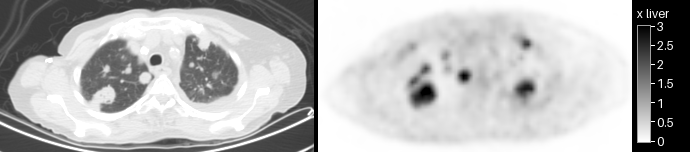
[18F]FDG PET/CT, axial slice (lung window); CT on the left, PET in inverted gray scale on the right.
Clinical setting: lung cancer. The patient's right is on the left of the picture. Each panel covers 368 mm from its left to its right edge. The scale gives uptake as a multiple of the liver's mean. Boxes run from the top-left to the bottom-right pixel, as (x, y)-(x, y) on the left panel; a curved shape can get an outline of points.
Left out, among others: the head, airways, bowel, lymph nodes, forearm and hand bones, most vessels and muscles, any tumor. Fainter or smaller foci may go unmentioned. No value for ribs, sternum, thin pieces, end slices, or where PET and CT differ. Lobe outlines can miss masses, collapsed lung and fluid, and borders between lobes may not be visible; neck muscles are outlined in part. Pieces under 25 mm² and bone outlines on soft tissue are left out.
Thoracic level.
Outlined structures:
- Upper lobe of the left lung: (180, 34)-(238, 104); about 0.4 x liver outside the focus
- Upper lobe of the right lung: (80, 38)-(148, 112); about 0.3 x liver outside the foci
- Left paraspinal muscles: (165, 110)-(186, 125); about 0.3 x liver
- Right paraspinal muscles: (134, 111)-(157, 126); about 0.4 x liver
- Right clavicle: (127, 27)-(142, 37)
- Left scapula: outline (259, 88) (268, 88) (268, 92) (256, 98) (253, 106) (242, 118) (243, 127) (241, 129) (237, 129) (232, 124) (212, 127) (216, 121) (230, 120) (244, 113) (251, 106)
- Right scapula: outline (50, 94) (58, 94) (69, 113) (75, 118) (85, 123) (100, 121) (108, 127) (108, 132) (95, 126) (88, 126) (82, 135) (77, 135) (74, 132) (74, 122) (60, 104) (48, 99)
- Sternum: (134, 17)-(178, 30)
- Vertebrae (parts of two levels): (151, 75)-(174, 94) and (137, 98)-(157, 112) and (167, 99)-(174, 104) and (151, 102)-(171, 112) and (177, 108)-(187, 115); about 0.8 x liver
- Right ribs: (100, 30)-(114, 44) and (74, 69)-(79, 83) and (75, 92)-(83, 102) and outline (148, 92) (150, 93) (149, 97) (136, 109) (114, 119) (100, 117) (91, 111) (105, 114) (118, 113) (137, 103)
- Left ribs: (198, 25)-(202, 33) and (230, 52)-(239, 65) and (237, 84)-(245, 98) and outline (176, 94) (196, 111) (224, 114) (215, 120) (189, 114) (175, 99)
A focus of increased uptake lies in the right lung field, in or next to the upper lobe of the right lung, at (92, 82)-(117, 106); peak above the display maximum of 3 x liver. There is a focus of increased uptake in the chest, right of the midline, next to the upper lobe of the right lung (peak above the display maximum of 3 x liver), at (140, 70)-(153, 82). A focus of increased uptake lies at the edge of the upper lobe of the left lung, at (197, 80)-(216, 99); up to 2.7 x liver. There is a focus of increased uptake in the chest, left of the midline, next to the upper lobe of the left lung (up to 2.3 x liver), at (203, 39)-(212, 48). Focal uptake at the edge of the upper lobe of the right lung, at (102, 65)-(111, 74): up to 2.2 x liver. There is a focus of increased uptake at the edge of the upper lobe of the right lung (up to 2.1 x liver), at (92, 76)-(101, 86).